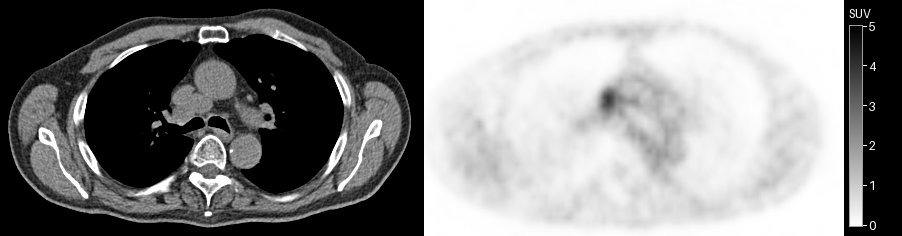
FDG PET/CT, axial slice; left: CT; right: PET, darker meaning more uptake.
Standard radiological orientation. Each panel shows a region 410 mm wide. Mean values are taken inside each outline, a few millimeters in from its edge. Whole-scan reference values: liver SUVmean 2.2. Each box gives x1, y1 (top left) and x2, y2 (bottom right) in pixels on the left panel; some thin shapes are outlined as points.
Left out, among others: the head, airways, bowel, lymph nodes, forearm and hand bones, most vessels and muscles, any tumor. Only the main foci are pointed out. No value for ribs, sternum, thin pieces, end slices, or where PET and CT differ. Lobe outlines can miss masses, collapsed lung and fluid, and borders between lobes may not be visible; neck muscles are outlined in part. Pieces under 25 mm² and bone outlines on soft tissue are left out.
Thoracic level.
Left lower lobe x1=243 y1=147 x2=319 y2=192: SUVmean 0.3, well below the liver. Right lower lobe: outline 192,141 179,166 156,183 146,186 124,183 137,171. The left upper lobe is at x1=213 y1=34 x2=342 y2=167, SUVmean 0.2, well below the liver. Right upper lobe, x1=84 y1=41 x2=199 y2=181, SUVmean 0.3, well below the liver. Aorta, x1=195 y1=61 x2=236 y2=98 and x1=230 y1=133 x2=262 y2=167, SUVmean 1.3, below the liver. Pulmonary artery at x1=244 y1=111 x2=256 y2=123. The left deep back muscles are at x1=213 y1=188 x2=248 y2=209, SUVmean 0.6. The right deep back muscles are at x1=166 y1=185 x2=202 y2=209, SUVmean 0.4. Left scapula: outline 375,120 381,122 379,133 365,143 358,167 339,189 340,183 356,166 364,136. The right scapula is at outline 40,128 45,128 52,133 63,168 86,193 86,197 62,171 54,148 40,140. The sternum is at x1=199 y1=26 x2=227 y2=42. The vertebra is at x1=192 y1=136 x2=225 y2=169 and outline 193,173 204,179 226,176 242,185 242,190 235,190 234,181 223,184 212,193 207,203 204,191 189,180, SUVmean 0.7. Right ribs: x1=109 y1=45 x2=145 y2=67 and x1=73 y1=96 x2=86 y2=124 and x1=80 y1=142 x2=100 y2=175 and x1=141 y1=176 x2=174 y2=194. Left ribs at x1=273 y1=31 x2=306 y2=50 and x1=335 y1=73 x2=349 y2=106 and x1=324 y1=133 x2=345 y2=175.
A focus of increased uptake lies in the chest, right of the midline, at x1=179 y1=92 x2=190 y2=108; peak SUV 3.9 in this picture.